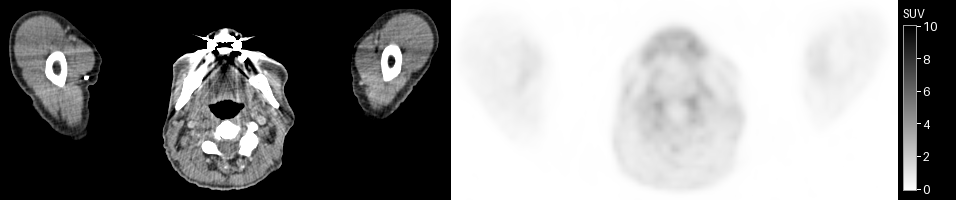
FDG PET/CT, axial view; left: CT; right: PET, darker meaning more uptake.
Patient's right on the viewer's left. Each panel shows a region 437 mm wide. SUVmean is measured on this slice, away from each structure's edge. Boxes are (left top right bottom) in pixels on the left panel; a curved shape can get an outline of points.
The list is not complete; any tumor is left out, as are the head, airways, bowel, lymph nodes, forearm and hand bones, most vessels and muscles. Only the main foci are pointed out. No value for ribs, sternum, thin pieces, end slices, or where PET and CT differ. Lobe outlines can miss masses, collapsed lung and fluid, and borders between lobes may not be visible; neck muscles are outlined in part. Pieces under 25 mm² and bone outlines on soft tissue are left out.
Level of the upper cervical spine.
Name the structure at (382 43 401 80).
Left humerus, SUVmean 0.5.
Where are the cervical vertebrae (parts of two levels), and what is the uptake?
At (218 121 238 137) and (239 122 257 154) and (202 141 215 152) and (210 148 220 154); SUVmean 1.7.
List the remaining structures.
Right humerus: (45 50 66 86); SUVmean 0.6
A focus of increased uptake lies at the level of the upper neck, over 4 cm in front of the spine, near the midline, at (219 33 251 56); peak SUV 3.5 in this picture. There is a focus of increased uptake at the level of the upper neck, left of the midline, in front of the spine (peak SUV 3.5 in this picture), at (233 95 247 113). A focus of increased uptake lies at the level of the upper neck, right of the midline, in front of the spine, at (201 99 212 115); peak SUV 3.3 in this picture. There is a focus of increased uptake at the level of the upper neck, over 4 cm in front of the spine (peak SUV 2.8 in this picture), at (195 47 207 59). There is a focus of increased uptake at the level of the upper neck, over 4 cm in front of the spine (peak SUV 2.7 in this picture), at (208 37 216 48).